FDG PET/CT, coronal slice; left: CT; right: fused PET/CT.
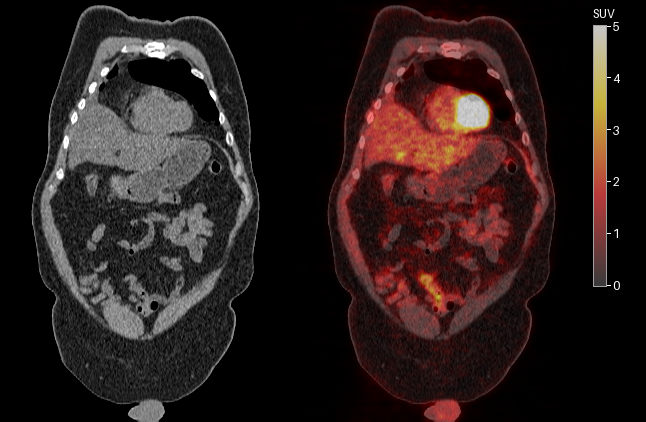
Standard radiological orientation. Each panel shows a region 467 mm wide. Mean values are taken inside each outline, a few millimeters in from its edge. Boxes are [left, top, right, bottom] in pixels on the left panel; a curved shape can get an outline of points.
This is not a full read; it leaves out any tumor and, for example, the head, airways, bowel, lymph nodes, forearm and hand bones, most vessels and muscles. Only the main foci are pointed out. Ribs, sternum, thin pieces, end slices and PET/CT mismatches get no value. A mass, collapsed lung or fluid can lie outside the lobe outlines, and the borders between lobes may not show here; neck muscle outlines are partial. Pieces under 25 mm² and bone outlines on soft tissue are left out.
The plane lies in the front part of the trunk.
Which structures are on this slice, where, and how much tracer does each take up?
Structures:
Liver: [68, 103, 184, 170]; SUVmean about 2.1
Left upper lobe: outline 145,60 158,60 162,64 169,64 170,62 183,62 186,64 189,74 204,84 209,97 212,99 217,113 217,123 215,119 209,119 208,121 203,119 197,112 194,101 188,100 177,91 154,83 136,80 129,70 129,64 144,62; SUVmean about 0.3, well below the liver
Right upper lobe: [108, 68, 116, 76]
Stomach: [111, 139, 210, 202]; SUVmean about 0.8, well below the liver
Myocardium: [166, 101, 193, 132]; peak over SUV 5, where the scale ends
Left ventricle: [175, 109, 188, 128]; over SUV 5, where the scale ends
Right ventricle: [132, 86, 174, 136]; SUVmean about 2.5, above the liver
Sternum: [145, 41, 165, 59]
Right ribs: [101, 68, 107, 76] and [89, 83, 95, 93] and [79, 99, 84, 108] and [71, 113, 76, 123] and [64, 137, 67, 147] and [56, 169, 62, 177]
Left ribs: [191, 69, 201, 78] and [209, 92, 215, 100] and [219, 113, 223, 123] and [225, 133, 231, 143]